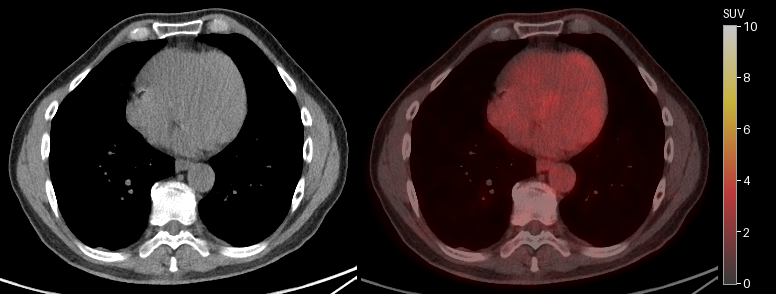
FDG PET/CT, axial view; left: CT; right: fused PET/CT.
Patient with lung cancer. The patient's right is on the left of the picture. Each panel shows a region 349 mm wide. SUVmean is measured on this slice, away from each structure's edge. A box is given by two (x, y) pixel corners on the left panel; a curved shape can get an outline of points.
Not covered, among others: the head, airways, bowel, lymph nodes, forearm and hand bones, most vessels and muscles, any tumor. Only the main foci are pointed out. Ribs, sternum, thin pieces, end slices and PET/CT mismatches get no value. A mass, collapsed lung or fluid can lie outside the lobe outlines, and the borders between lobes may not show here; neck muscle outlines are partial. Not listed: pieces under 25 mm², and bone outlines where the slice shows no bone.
Thoracic level.
Left lower lobe, (200, 88)-(302, 245), SUVmean 0.6. Right lower lobe, (49, 126)-(173, 250), SUVmean 0.6. The right middle lobe is at (50, 40)-(165, 134), SUVmean 0.4. Left upper lobe, outline (210, 34) (237, 34) (250, 40) (273, 64) (285, 87) (267, 94) (246, 117) (249, 95) (243, 69) (233, 54) (198, 37), SUVmean 0.4. Myocardium, outline (215, 50) (228, 53) (236, 61) (247, 90) (247, 111) (240, 130) (230, 141) (215, 146) (210, 141) (232, 125) (239, 101) (234, 73) (223, 59) (215, 57) (206, 63) (197, 95) (176, 110) (193, 68) (207, 52), SUVmean 2.3. The left atrium is at (168, 123)-(209, 154), SUVmean 2.2. The right atrium is at (122, 90)-(171, 145), SUVmean 2.1. The left ventricle is at (178, 58)-(238, 140), SUVmean 2.4. Right ventricle, (143, 48)-(205, 108), SUVmean 2.0. Aorta (187, 163)-(214, 191): SUVmean 2.2. The left deep back muscles are at (178, 247)-(221, 270), SUVmean 0.8. Right deep back muscles, (134, 247)-(168, 270), SUVmean 0.9. Sternum: (157, 20)-(201, 37). Vertebrae (parts of two levels) (152, 188)-(193, 226) and (140, 231)-(208, 257) and (171, 257)-(175, 270): SUVmean 1.3. The right ribs are at (69, 72)-(86, 91) and (45, 103)-(56, 120) and (41, 136)-(49, 160) and (46, 184)-(57, 217) and (84, 249)-(128, 260). The left ribs are at (280, 70)-(296, 94) and (301, 110)-(311, 126) and (303, 140)-(311, 162) and (291, 182)-(303, 212) and (220, 246)-(260, 256).